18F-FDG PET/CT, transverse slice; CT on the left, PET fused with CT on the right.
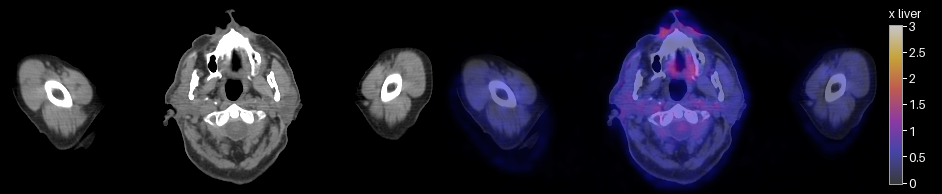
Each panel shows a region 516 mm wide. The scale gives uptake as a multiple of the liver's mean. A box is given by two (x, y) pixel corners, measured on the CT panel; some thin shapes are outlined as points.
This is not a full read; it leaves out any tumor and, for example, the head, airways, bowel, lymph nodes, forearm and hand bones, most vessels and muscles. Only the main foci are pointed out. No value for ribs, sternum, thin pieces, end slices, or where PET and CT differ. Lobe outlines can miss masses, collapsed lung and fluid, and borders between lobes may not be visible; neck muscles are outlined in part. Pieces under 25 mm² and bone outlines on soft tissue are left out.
Level of the upper cervical spine.
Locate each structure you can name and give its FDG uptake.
Left humerus (382, 74)-(401, 100): mean uptake 0.2 times the liver's. Right humerus (45, 80)-(71, 106): mean uptake 0.5 times the liver's. Cervical vertebrae (parts of two levels): outline (232, 105) (247, 111) (261, 111) (265, 115) (260, 118) (253, 112) (252, 121) (248, 123) (240, 115) (241, 111) (238, 108) (231, 108) (227, 112) (226, 121) (220, 125) (216, 123) (213, 115) (210, 117) (211, 123) (204, 120) (209, 114) (224, 111) and (230, 109)-(238, 117).